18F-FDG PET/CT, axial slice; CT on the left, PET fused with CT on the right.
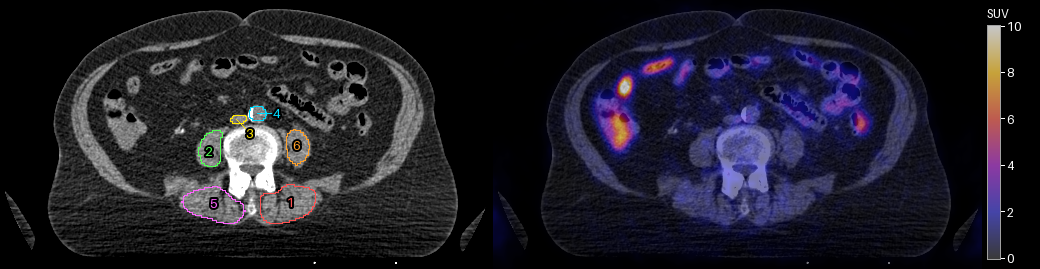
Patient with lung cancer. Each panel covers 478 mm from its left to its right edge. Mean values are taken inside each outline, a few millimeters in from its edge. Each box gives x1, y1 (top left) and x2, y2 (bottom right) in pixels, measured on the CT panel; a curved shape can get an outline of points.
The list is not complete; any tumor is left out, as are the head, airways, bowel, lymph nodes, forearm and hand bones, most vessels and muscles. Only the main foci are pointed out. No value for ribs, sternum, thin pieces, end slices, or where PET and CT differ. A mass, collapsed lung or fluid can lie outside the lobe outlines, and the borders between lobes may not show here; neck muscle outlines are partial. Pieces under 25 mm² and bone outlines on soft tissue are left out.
The slice passes through the abdomen.
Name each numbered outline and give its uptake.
1: left deep back muscles, SUVmean 1.1
2: right psoas, SUVmean 1.1
3: inferior vena cava
4: aorta, SUVmean 1.9
5: right deep back muscles, SUVmean 1.0
6: left psoas, SUVmean 1.1
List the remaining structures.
Vertebrae (parts of two levels): x1=224 y1=127 x2=277 y2=193 and x1=235 y1=178 x2=248 y2=197 and x1=256 y1=178 x2=266 y2=188 and x1=247 y1=199 x2=254 y2=214; SUVmean 1.4
Further areas of uptake in the abdomen or pelvis: x1=117 y1=113 x2=137 y2=147, x1=124 y1=76 x2=138 y2=98, x1=152 y1=59 x2=178 y2=71 and x1=363 y1=117 x2=372 y2=129; highest among them: peak above SUV 10, the top of the scale.